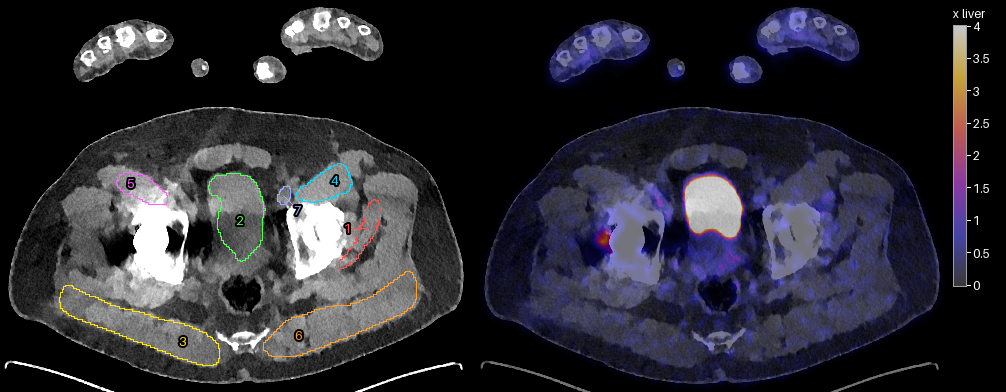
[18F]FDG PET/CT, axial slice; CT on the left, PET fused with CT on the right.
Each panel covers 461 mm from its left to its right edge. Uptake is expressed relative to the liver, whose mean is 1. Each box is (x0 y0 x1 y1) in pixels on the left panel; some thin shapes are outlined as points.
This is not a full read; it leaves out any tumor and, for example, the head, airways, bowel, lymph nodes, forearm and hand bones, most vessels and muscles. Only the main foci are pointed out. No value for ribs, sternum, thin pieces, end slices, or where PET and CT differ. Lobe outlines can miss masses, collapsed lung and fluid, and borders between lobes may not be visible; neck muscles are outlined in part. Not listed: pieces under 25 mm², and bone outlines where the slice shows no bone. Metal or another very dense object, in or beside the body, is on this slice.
Pelvic level.
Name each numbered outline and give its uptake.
1: left gluteus minimus, mean uptake 0.3 times the liver's
2: urinary bladder, peak above 4 times the liver's mean, the top of the scale
3: right gluteus maximus, mean uptake 0.2 times the liver's
4: left iliopsoas, mean uptake 0.2 times the liver's
5: right iliopsoas, mean uptake 0.2 times the liver's
6: left gluteus maximus, mean uptake 0.2 times the liver's
7: left external iliac or femoral vein
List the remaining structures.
Left external iliac or femoral artery: (288 177 299 188)
Right external iliac or femoral artery: (170 183 181 193)
Right external iliac or femoral vein: (177 191 192 210)
Left gluteus medius: (328 209 406 296); mean uptake 0.3 times the liver's
Right gluteus medius: (66 226 132 298); mean uptake 0.2 times the liver's
Right gluteus minimus: (131 271 139 276)
Left ilium and acetabulum: (287 203 346 278); mean uptake 0.2 times the liver's
Right hip bone: (133 203 187 284); mean uptake 0.3 times the liver's
Sacrum: (217 329 267 350); mean uptake 0.3 times the liver's
Left femur: (315 216 346 246)
Increased uptake in or close to the urinary bladder lies at (208 175 267 238); peak above 4 times the liver's mean, the top of the scale.
There is also increased uptake at (122 232 132 244) (peak uptake 3.0 times the liver's mean).